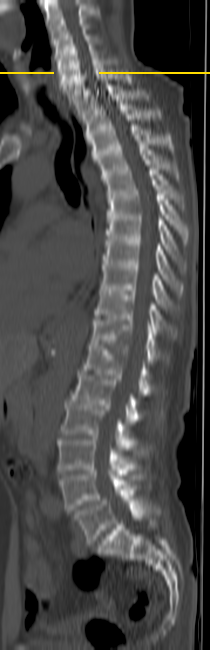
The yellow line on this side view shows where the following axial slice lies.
The line crosses the C6 vertebral body.
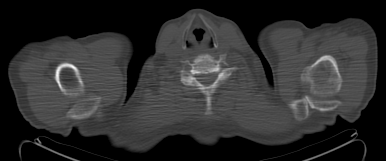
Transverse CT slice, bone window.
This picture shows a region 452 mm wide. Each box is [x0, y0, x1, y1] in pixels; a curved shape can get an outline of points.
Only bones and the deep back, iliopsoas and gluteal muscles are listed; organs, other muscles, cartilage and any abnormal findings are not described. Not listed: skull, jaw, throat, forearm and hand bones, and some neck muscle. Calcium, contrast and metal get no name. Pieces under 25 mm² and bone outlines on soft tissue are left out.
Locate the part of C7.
Outline 231,67 237,69 214,88 210,96 210,113 206,114 206,95 195,86 195,80 183,82 181,80 181,73 184,73 186,76 191,76 203,86 208,87 217,79 218,75 224,69.
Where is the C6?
At [176, 54, 227, 74] and [184, 81, 195, 85].
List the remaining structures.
Right humerus: [55, 62, 84, 98]
Left humerus: [302, 55, 341, 97]
Right paraspinal muscles (part): [176, 92, 200, 114]
Left paraspinal muscles (part): [215, 91, 234, 113]
Right scapula: [68, 95, 97, 118]
Left clavicle: [290, 97, 308, 118]
Left scapula: [305, 92, 339, 110]